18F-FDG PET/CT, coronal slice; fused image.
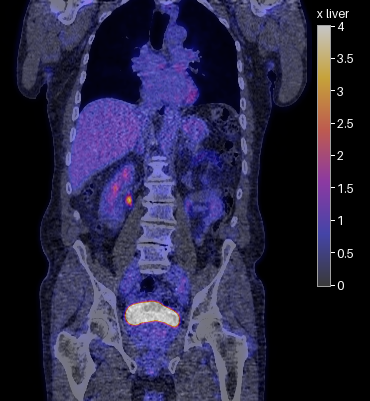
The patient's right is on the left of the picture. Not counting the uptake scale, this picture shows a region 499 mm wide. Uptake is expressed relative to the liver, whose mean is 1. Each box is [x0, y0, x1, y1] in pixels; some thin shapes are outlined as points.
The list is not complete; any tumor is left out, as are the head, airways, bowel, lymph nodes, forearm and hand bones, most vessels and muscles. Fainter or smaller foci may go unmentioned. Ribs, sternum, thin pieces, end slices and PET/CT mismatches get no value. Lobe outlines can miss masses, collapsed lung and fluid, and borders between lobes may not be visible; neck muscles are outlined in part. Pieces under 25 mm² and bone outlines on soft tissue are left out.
The plane lies in the middle of the trunk.
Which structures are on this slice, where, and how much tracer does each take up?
On this slice:
Left adrenal gland: [178, 140, 182, 153]
Right adrenal gland: [132, 146, 142, 157]
Urinary bladder: [133, 316, 171, 330]; peak above 4 times the liver's mean, the top of the scale
Right kidney: [98, 167, 132, 229]; mean uptake 1.0 times the liver's
Liver: [70, 100, 142, 197]; here 1.0 times the whole liver's mean
Left lower lobe: [196, 83, 239, 112]; mean uptake 0.2 times the liver's
Right lower lobe: [79, 80, 137, 110]; mean uptake 0.2 times the liver's
Right middle lobe: [84, 66, 139, 88]; mean uptake 0.2 times the liver's
Left upper lobe: [177, 0, 237, 91]; mean uptake 0.2 times the liver's
Right upper lobe: [87, 0, 153, 69]; mean uptake 0.2 times the liver's
Pancreas: [186, 142, 201, 156]; mean uptake 0.6 times the liver's
Stomach: [180, 117, 209, 142]; mean uptake 0.9 times the liver's
Myocardium: [185, 88, 193, 100]
Left atrium: [144, 69, 187, 100]; mean uptake 0.8 times the liver's
Right atrium: [144, 94, 153, 100]
Aorta: [160, 113, 177, 156] and [166, 29, 185, 44]; mean uptake 0.8 times the liver's
Left iliac artery: [183, 277, 187, 286]
Right iliac artery: [122, 280, 125, 284]
Left iliac vein: [164, 266, 187, 300]; mean uptake 0.9 times the liver's
Right iliac vein: [124, 262, 135, 290]; mean uptake 0.9 times the liver's
Inferior vena cava: [136, 100, 160, 147]; mean uptake 0.8 times the liver's
Pulmonary artery: [136, 56, 164, 68] and [171, 48, 187, 60]; mean uptake 0.8 times the liver's
Left gluteus medius: [226, 252, 251, 328]; mean uptake 0.3 times the liver's
Right gluteus medius: [52, 250, 81, 333]; mean uptake 0.3 times the liver's
Left gluteus minimus: [216, 277, 238, 330]; mean uptake 0.3 times the liver's
Right gluteus minimus: outline 84,275 92,287 93,302 81,324 70,330 65,330 66,326 75,320 82,306 84,296 82,278; mean uptake 0.3 times the liver's
Left iliopsoas: outline 179,202 184,211 187,229 189,230 194,250 193,273 198,274 200,269 211,259 217,259 218,262 217,271 196,292 193,292 188,284 188,278 190,277 177,261 174,252 174,234 178,226 175,209; mean uptake 0.2 times the liver's
Right iliopsoas: outline 136,199 139,200 142,214 139,220 140,233 135,240 135,252 128,270 121,274 118,283 112,289 94,276 88,261 88,253 91,253 95,261 100,265 110,271 115,271 112,250; mean uptake 0.2 times the liver's
Left ilium and acetabulum: outline 227,239 234,243 234,248 229,253 228,261 215,288 215,305 221,317 217,321 202,322 196,329 201,344 192,346 183,352 193,297 197,291 201,290 213,279 218,271 222,261 221,247 223,241; mean uptake 0.2 times the liver's
Left inferior pubic (ischiopubic) ramus and ischium: [169, 357, 179, 372]; mean uptake 0.3 times the liver's
Right ilium, acetabulum and ischium: outline 76,240 81,240 84,246 86,260 93,276 114,293 114,309 121,337 121,349 134,361 134,372 129,371 129,367 115,347 103,341 104,326 102,323 93,321 89,317 94,302 94,287 80,262 76,250 73,248; mean uptake 0.3 times the liver's
Sacrum: [140, 268, 166, 273]
Left femur: [196, 318, 246, 400]; mean uptake 0.1 times the liver's
Right femur: [54, 319, 106, 400]; mean uptake 0.1 times the liver's
Left humerus: [257, 0, 281, 9]; mean uptake 0.3 times the liver's
Right humerus: [49, 0, 65, 14]
Left scapula: [249, 0, 265, 15]; mean uptake 0.4 times the liver's
Right scapula: [58, 0, 91, 24]; mean uptake 0.4 times the liver's
Vertebrae (parts of 7 levels): [160, 1, 170, 3] and [151, 142, 156, 144] and [152, 155, 165, 159] and [147, 162, 170, 180] and [143, 183, 173, 201] and [141, 202, 175, 221] and [139, 222, 174, 245] and [136, 244, 170, 264]; mean uptake 0.5 times the liver's
Right ribs: [99, 12, 109, 21] and [89, 35, 93, 43] and [83, 54, 88, 63] and [80, 72, 85, 82] and [75, 91, 79, 101] and [72, 107, 78, 120] and [70, 127, 75, 141] and [65, 152, 69, 164] and [66, 183, 70, 192] and [74, 211, 79, 219]
Left ribs: [197, 0, 211, 8] and [218, 18, 228, 27] and [235, 41, 239, 50] and [237, 60, 241, 71] and [238, 78, 243, 88] and [240, 98, 243, 109] and [240, 114, 245, 128] and [241, 138, 246, 153] and [242, 160, 246, 173] and [237, 189, 241, 198] and [232, 217, 236, 224]
On PET there is increased uptake at [125, 301, 179, 327], in or next to the urinary bladder (peak above 4 times the liver's mean, the top of the scale). On PET there is increased uptake at [126, 196, 130, 204], in or next to the right kidney (peak uptake 3.6 times the liver's mean). The bladder's uptake reaches beyond its CT outline.